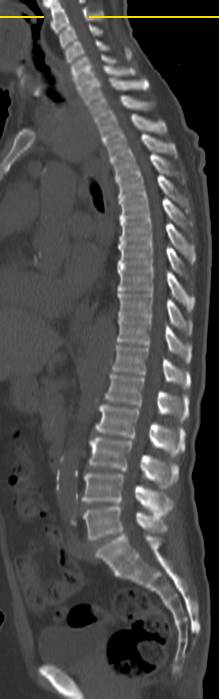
The yellow line on this side view shows where the following axial slice lies.
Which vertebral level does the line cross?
The line runs through the body of C2.
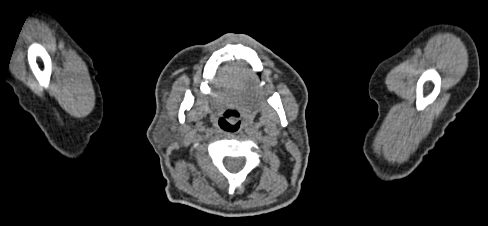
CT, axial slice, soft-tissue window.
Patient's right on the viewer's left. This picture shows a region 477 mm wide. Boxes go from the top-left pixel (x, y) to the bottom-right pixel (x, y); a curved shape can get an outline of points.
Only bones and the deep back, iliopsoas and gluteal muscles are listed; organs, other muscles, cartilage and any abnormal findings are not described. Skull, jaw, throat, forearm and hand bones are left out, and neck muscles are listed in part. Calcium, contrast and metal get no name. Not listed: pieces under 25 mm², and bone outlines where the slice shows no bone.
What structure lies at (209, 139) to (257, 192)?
C2 vertebra.
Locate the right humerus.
At (28, 43) to (51, 87).
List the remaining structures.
Left humerus: (416, 68) to (440, 110)